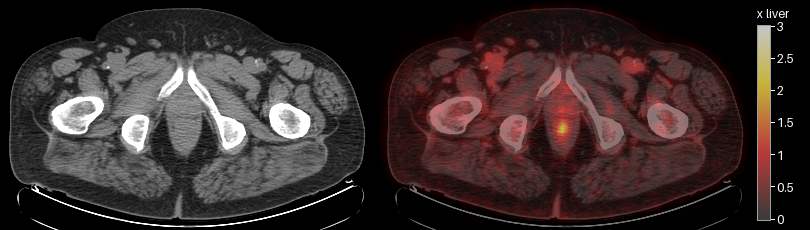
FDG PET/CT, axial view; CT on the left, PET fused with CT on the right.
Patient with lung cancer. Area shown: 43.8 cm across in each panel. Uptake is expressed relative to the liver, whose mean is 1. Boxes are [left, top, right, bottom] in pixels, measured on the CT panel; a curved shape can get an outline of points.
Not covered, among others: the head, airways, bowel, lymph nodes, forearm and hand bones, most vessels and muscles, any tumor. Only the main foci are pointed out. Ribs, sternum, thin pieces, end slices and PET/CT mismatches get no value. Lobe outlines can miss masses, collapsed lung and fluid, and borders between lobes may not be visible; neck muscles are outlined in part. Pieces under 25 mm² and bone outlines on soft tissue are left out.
Pelvis.
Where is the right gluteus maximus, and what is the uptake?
At [50, 139, 167, 196]; about 0.3 x liver.
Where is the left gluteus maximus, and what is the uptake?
At [197, 144, 322, 201]; about 0.2 x liver.
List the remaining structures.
Right pubis: [158, 67, 182, 99]
Left ischium and pubis: outline 190,67 217,111 243,126 245,134 233,147 224,148 216,121 188,82; about 0.4 x liver
Left femur: [269, 103, 310, 138]; about 0.4 x liver
Left iliopsoas muscle: [271, 81, 287, 101]; about 0.3 x liver
Right femur: [52, 96, 103, 133]; about 0.5 x liver
Right iliopsoas muscle: [78, 68, 99, 91]; about 0.4 x liver
Right ischium: [122, 115, 147, 150]; about 0.6 x liver